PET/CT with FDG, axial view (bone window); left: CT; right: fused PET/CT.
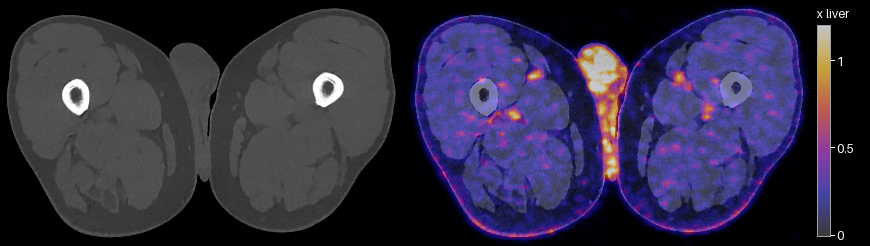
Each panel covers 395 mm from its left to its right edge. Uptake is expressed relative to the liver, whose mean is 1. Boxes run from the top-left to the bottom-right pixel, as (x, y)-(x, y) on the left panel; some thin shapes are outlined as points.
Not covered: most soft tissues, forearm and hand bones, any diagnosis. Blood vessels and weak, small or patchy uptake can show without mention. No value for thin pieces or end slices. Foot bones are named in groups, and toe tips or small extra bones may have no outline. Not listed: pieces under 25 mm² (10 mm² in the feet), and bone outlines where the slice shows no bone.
The slice passes through the thighs.
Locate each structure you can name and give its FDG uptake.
[{"structure": "left femur", "location": "(312, 71)-(345, 106)", "uptake": "mean uptake 0.1 times the liver's"}, {"structure": "right femur", "location": "(60, 77)-(90, 114)", "uptake": "mean uptake 0.1 times the liver's"}]
A focus of increased uptake lies between the thighs, at (171, 46)-(212, 94); peak over 1.2 x liver, where the scale ends. There is a focus of increased uptake between the thighs (peak over 1.2 x liver, where the scale ends), at (195, 94)-(209, 136). A focus of increased uptake lies between the thighs, at (196, 156)-(210, 177); peak over 1.2 x liver, where the scale ends.